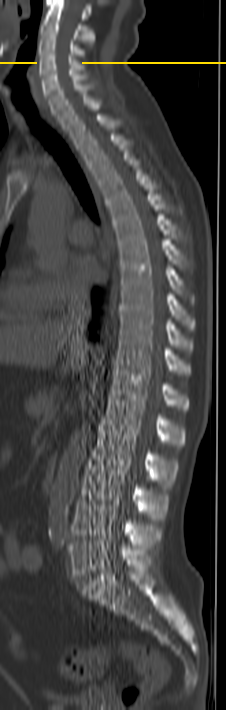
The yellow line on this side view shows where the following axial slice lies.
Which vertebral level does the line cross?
The slice is at C4.
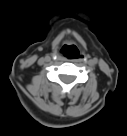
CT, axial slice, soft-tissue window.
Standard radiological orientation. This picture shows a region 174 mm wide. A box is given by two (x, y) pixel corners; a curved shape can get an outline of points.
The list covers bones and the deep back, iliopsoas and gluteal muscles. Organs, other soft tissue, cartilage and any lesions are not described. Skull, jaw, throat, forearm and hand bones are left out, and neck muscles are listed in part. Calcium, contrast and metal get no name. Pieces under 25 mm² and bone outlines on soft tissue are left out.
[{"structure": "C4 vertebra", "location": "(47, 63)-(87, 92)"}]